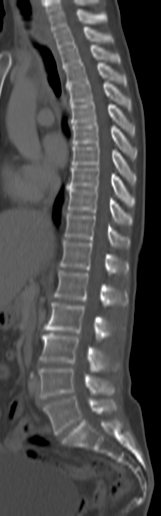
CT, side view through the middle of the spine, bone window.
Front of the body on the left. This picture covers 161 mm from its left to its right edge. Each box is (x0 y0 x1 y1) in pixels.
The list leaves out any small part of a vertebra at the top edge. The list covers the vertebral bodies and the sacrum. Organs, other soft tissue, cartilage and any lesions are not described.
[{"structure": "C7", "location": "(45 0 60 11) (only partly shown)"}, {"structure": "T1", "location": "(51 13 64 28)"}, {"structure": "T2", "location": "(56 30 72 45)"}, {"structure": "T3", "location": "(61 48 78 65)"}, {"structure": "T4", "location": "(67 66 84 83)"}, {"structure": "T5", "location": "(70 84 91 101)"}, {"structure": "T6", "location": "(72 104 95 122)"}, {"structure": "T7", "location": "(73 126 98 143)"}, {"structure": "T8", "location": "(73 147 98 164)"}, {"structure": "T9", "location": "(72 168 98 185)"}, {"structure": "T10", "location": "(68 192 97 211)"}, {"structure": "T11", "location": "(65 216 95 239)"}, {"structure": "T12", "location": "(61 243 91 266)"}, {"structure": "L1", "location": "(57 273 87 299)"}, {"structure": "L2", "location": "(48 303 83 329)"}, {"structure": "L3", "location": "(42 334 77 362)"}, {"structure": "L4", "location": "(40 369 72 395)"}, {"structure": "L5", "location": "(46 399 80 430)"}, {"structure": "sacrum and coccyx", "location": "(62 420 146 503)"}]